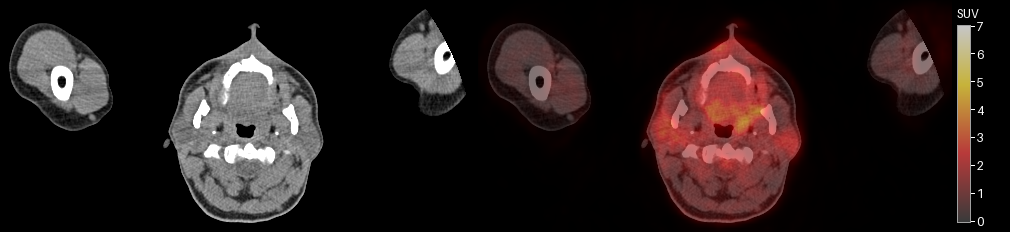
18F-FDG PET/CT, axial slice; left: CT; right: fused PET/CT.
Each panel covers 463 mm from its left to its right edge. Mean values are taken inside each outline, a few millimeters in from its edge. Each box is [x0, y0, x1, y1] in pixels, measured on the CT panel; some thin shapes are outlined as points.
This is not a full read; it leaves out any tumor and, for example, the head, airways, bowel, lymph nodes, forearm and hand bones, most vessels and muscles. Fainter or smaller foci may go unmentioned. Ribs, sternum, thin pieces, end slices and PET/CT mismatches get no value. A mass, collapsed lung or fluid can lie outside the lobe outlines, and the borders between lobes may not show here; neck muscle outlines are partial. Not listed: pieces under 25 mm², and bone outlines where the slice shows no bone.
Level of the upper cervical spine.
[{"structure": "left humerus", "location": "[435, 43, 454, 74]", "uptake": "SUVmean about 0.5"}, {"structure": "right humerus", "location": "[51, 65, 72, 101]", "uptake": "SUVmean about 0.4"}, {"structure": "cervical vertebrae (parts of two levels)", "location": "[204, 145, 218, 156] and [224, 145, 237, 162] and [241, 145, 263, 158] and [267, 148, 274, 161]"}]
Focal uptake at the level of the upper neck, left of the midline, in front of the spine, at [252, 105, 285, 132]: peak SUV 4.2 in this picture. There is a focus of increased uptake at the level of the upper neck, near the midline, in front of the spine (peak SUV 3.5 in this picture), at [229, 101, 250, 121].